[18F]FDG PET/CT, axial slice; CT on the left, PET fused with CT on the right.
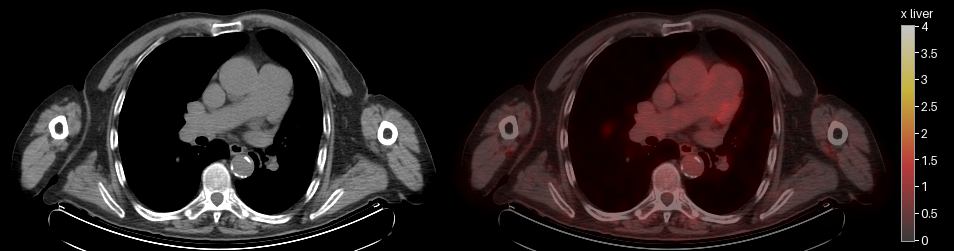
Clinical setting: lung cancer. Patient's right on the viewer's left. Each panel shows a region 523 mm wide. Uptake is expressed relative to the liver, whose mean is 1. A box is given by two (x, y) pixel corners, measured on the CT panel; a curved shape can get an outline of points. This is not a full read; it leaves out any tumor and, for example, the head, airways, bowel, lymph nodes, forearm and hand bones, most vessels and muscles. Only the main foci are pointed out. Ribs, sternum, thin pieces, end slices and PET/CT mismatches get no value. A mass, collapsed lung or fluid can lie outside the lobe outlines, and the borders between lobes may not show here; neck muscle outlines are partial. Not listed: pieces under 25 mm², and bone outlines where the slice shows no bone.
Chest.
Anatomy and uptake:
Left lower lobe: (235, 153)-(312, 212); mean uptake 0.2 times the liver's
Right lower lobe: (123, 140)-(228, 211); mean uptake 0.2 times the liver's
Right middle lobe: (135, 71)-(209, 139); mean uptake 0.1 times the liver's
Left upper lobe: (258, 30)-(321, 159); mean uptake 0.2 times the liver's
Right upper lobe: outline (233, 33) (246, 35) (246, 42) (238, 50) (231, 52) (209, 78) (193, 80) (169, 70) (156, 70) (146, 76) (134, 101) (134, 109) (139, 119) (156, 133) (171, 140) (177, 139) (163, 148) (153, 148) (123, 160) (119, 141) (120, 113) (130, 84) (144, 58) (170, 40) (215, 38); mean uptake 0.1 times the liver's
Aorta: (220, 57)-(256, 95) and (231, 154)-(253, 178); mean uptake 0.7 times the liver's
Pulmonary artery: outline (265, 65) (273, 65) (284, 71) (290, 80) (289, 89) (275, 111) (249, 116) (228, 129) (210, 135) (191, 134) (189, 126) (193, 120) (246, 97) and (270, 161)-(278, 170); mean uptake 0.7 times the liver's
Left deep back muscles: (221, 213)-(251, 229); mean uptake 0.4 times the liver's
Right deep back muscles: (181, 213)-(211, 227); mean uptake 0.5 times the liver's
Left humerus: (378, 121)-(396, 144); mean uptake 0.2 times the liver's
Right humerus: (49, 115)-(67, 138); mean uptake 0.2 times the liver's
Left scapula: outline (340, 188) (343, 189) (343, 192) (335, 202) (326, 210) (312, 218) (310, 216) (311, 214) (316, 212) (331, 195)
Right scapula: outline (99, 183) (123, 211) (123, 216) (119, 215) (105, 201) (99, 189)
Sternum: (213, 22)-(240, 34)
Vertebrae (parts of two levels): outline (215, 164) (226, 170) (230, 187) (227, 196) (242, 213) (242, 218) (226, 208) (209, 208) (192, 219) (188, 217) (205, 200) (203, 174) (208, 167) and (214, 211)-(220, 221)
Right ribs: (135, 44)-(156, 66) and (114, 93)-(124, 115) and (111, 131)-(117, 149) and (115, 163)-(125, 186) and outline (201, 192) (203, 198) (188, 213) (184, 215) (181, 213) (177, 218) (151, 220) (136, 209) (139, 206) (154, 213) (175, 212) (191, 203)
Left ribs: (304, 49)-(321, 78) and (323, 115)-(329, 135) and (318, 149)-(325, 171) and (306, 181)-(317, 202) and outline (232, 190) (237, 198) (251, 210) (266, 216) (282, 216) (288, 219) (283, 222) (268, 222) (246, 216) (232, 200) (230, 196)